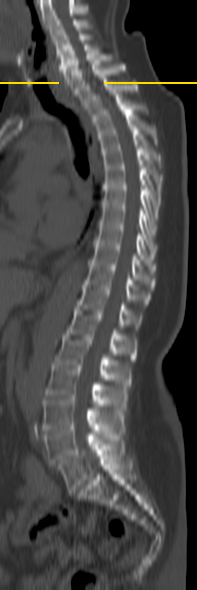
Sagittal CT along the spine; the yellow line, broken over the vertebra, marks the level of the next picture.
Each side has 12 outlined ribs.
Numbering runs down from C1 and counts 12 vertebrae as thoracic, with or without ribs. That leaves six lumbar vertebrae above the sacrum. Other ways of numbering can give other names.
Level: C7.
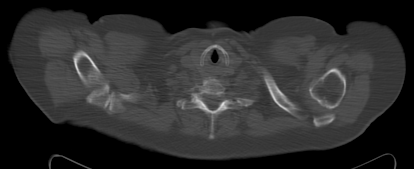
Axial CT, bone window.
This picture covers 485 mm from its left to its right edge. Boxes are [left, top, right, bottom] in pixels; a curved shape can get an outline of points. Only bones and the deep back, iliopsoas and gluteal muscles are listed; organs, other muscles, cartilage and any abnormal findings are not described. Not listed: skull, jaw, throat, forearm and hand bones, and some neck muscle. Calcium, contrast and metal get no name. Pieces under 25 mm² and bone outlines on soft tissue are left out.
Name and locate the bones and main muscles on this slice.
| Structure | Location |
|---|---|
| C7 vertebra | [187, 80, 224, 95] |
| part of T1 | outline 194,97 211,111 216,110 224,100 237,102 240,108 223,110 213,123 213,136 210,138 210,117 198,107 182,108 184,101 |
| left 1st rib | [237, 99, 253, 105] |
| right 1st rib | [177, 101, 183, 105] |
| left clavicle | outline 267,77 287,98 299,106 300,116 291,113 275,101 266,81 |
| right clavicle | [109, 93, 132, 110] |
| left humerus | [309, 67, 345, 109] |
| right humerus | [73, 50, 107, 88] |
| left scapula | [314, 110, 334, 125] |
| right scapula | [88, 86, 109, 107] |
| left deep back muscles | [217, 112, 238, 134] |
| right deep back muscles | [181, 110, 206, 131] |